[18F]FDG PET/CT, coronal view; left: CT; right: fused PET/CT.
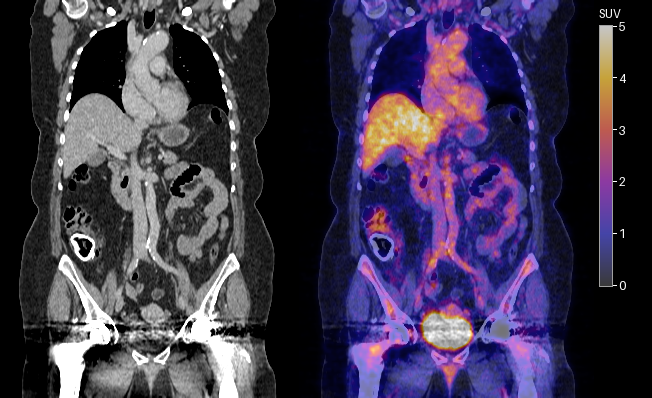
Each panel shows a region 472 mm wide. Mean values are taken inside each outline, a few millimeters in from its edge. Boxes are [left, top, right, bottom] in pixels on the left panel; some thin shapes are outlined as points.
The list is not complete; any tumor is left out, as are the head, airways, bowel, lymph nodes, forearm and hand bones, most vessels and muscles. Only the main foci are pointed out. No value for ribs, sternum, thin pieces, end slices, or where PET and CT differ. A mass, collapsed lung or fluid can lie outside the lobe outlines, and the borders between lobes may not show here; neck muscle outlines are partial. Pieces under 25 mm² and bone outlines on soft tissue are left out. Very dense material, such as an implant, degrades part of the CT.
The plane lies in the middle of the trunk.
Anatomy and uptake:
- Gallbladder: [87, 150, 103, 166]
- Liver: [62, 94, 141, 177]; SUVmean about 3.8
- Left lower lobe: [188, 88, 227, 114]; SUVmean about 0.1
- Right lower lobe: outline 78,88 95,88 96,90 113,92 119,96 122,106 118,106 112,98 107,97 104,93 93,91 92,93 81,95 70,108 71,94
- Right middle lobe: [73, 66, 124, 95]; SUVmean about 0.7
- Left upper lobe: [170, 24, 220, 97]; SUVmean about 0.7
- Right upper lobe: [76, 23, 126, 72]; SUVmean about 0.7
- Pancreas: [163, 152, 176, 164] and [122, 169, 130, 175]; SUVmean about 1.4
- Stomach: [158, 124, 187, 147]; SUVmean about 1.4
- Left thyroid lobe: [157, 0, 161, 5]
- Myocardium: outline 167,81 182,84 187,96 187,112 182,119 175,123 159,121 153,108 154,103 160,114 167,118 179,114 182,108 182,98 174,87 163,87 161,85; SUVmean about 1.9
- Right atrium: [120, 77, 152, 121]; SUVmean about 2.4
- Left ventricle: [151, 86, 181, 117]; SUVmean about 2.9
- Aorta: [132, 32, 168, 95] and [145, 182, 159, 241]; SUVmean about 2.6
- Left iliac or femoral artery: outline 151,242 154,242 155,251 160,258 167,265 178,270 177,275 169,269 160,266 151,256 149,251
- Right iliac or femoral artery: outline 146,242 150,242 150,245 149,246 149,247 148,247 147,248 147,249 146,249 145,250 145,251 142,251 139,253 139,256 138,257 138,262 137,262 136,263 136,266 135,267 134,267 133,268 133,269 132,269 131,270 131,271 130,271 129,272 129,273 127,273 127,268 128,267 128,265 129,264 129,263 130,263 131,262 131,261 133,258 133,257 135,257 136,256 136,255 138,255 139,254 139,252 140,252 141,251 141,250 144,245 144,244 145,244 146,243 and [116, 287, 121, 299]
- Left iliac or femoral vein: [178, 297, 183, 309] and [141, 252, 146, 258]
- Right iliac or femoral vein: [115, 297, 122, 313] and [134, 246, 139, 254]; SUVmean about 1.8
- Inferior vena cava: [130, 160, 146, 245] and [134, 118, 147, 129]; SUVmean about 2.0
- Portal and splenic vein: outline 97,141 114,146 124,154 126,160 117,159 109,153 109,150 106,149 105,145 99,144 and [158, 156, 161, 160]; SUVmean about 2.5
- Pulmonary artery: [150, 56, 164, 74]; SUVmean about 2.8
- Left gluteus medius: [228, 270, 246, 316]; SUVmean about 1.2
- Right gluteus medius: [49, 272, 68, 320]; SUVmean about 1.0
- Left gluteus minimus: [217, 283, 229, 318]; SUVmean about 1.2
- Right gluteus minimus: [67, 280, 82, 316]; SUVmean about 0.9
- Left iliopsoas: outline 221,261 223,261 223,266 218,274 218,279 204,295 196,311 186,313 177,277 179,268 182,268 187,274 196,291 210,277; SUVmean about 1.2
- Right iliopsoas: [78, 272, 115, 314]; SUVmean about 1.1
- Left hip bone: outline 230,253 234,253 238,267 231,271 218,287 218,292 213,302 212,313 215,315 213,326 207,329 199,339 191,339 187,343 182,339 173,341 189,315 200,309 208,291 219,279 219,274 and [153, 345, 169, 363]; SUVmean about 1.4
- Right hip bone: outline 62,255 68,257 79,281 100,311 110,317 120,338 116,343 112,341 103,343 103,336 95,329 88,328 85,322 87,314 78,294 78,289 68,276 59,269 59,261 and [132, 349, 147, 363]; SUVmean about 1.8
- Left clavicle: [182, 8, 190, 16]
- Right clavicle: [107, 8, 114, 14]
- Left femur: [219, 347, 237, 397] and [199, 325, 208, 339]; SUVmean about 0.9
- Right femur: [56, 329, 101, 397]; SUVmean about 1.4
- Left humerus: [223, 0, 235, 8]
- Right humerus: [62, 0, 86, 18]; SUVmean about 1.0
- Right ribs: [106, 23, 115, 27] and [90, 30, 95, 37] and [78, 47, 82, 53] and [71, 62, 77, 68] and [69, 77, 73, 83] and [66, 94, 70, 100] and [64, 111, 68, 121] and [60, 135, 63, 144] and [59, 160, 61, 166] and [59, 184, 61, 189]
- Left ribs: [183, 26, 192, 31] and [202, 38, 207, 42] and [213, 53, 218, 59] and [219, 69, 222, 76] and [221, 84, 226, 91] and [227, 99, 230, 110] and [230, 122, 234, 129] and [231, 143, 234, 151] and [231, 163, 234, 170] and [231, 188, 234, 192]
Further areas of uptake in the abdomen or pelvis: [126, 317, 168, 346]; peak over SUV 5, where the scale ends.